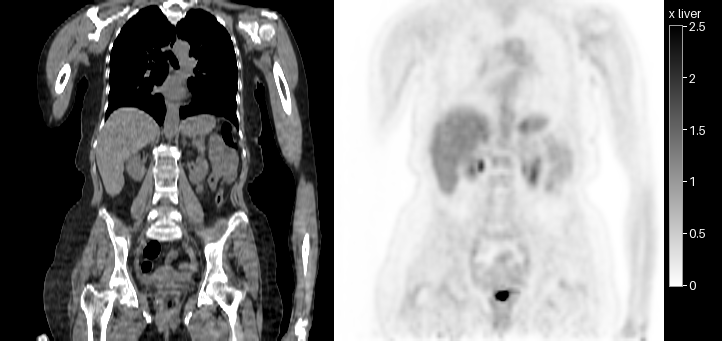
FDG PET/CT, coronal view; left: CT; right: PET, darker meaning more uptake.
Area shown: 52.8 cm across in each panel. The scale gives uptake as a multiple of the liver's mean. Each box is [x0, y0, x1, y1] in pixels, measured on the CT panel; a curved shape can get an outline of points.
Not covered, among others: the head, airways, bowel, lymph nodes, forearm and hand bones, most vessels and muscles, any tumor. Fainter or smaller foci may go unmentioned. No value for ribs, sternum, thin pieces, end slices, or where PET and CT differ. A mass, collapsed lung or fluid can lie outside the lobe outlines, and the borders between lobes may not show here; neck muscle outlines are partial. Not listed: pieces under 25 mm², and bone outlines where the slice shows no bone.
The plane lies in the middle of the trunk.
[{"structure": "left adrenal gland", "location": "[182, 138, 185, 146]"}, {"structure": "right adrenal gland", "location": "[150, 141, 153, 143]"}, {"structure": "left kidney", "location": "[188, 153, 207, 184] and [187, 150, 189, 155]", "uptake": "mean uptake 1.2 times the liver's"}, {"structure": "right kidney", "location": "[126, 153, 144, 180]"}, {"structure": "liver", "location": "[96, 109, 157, 196]", "uptake": "mean uptake on this slice 1.0 times the whole liver's mean"}, {"structure": "left lower lobe", "location": "[180, 78, 237, 127]", "uptake": "mean uptake 0.2 times the liver's"}, {"structure": "right lower lobe", "location": "[105, 63, 167, 124]", "uptake": "mean uptake 0.3 times the liver's"}, {"structure": "right middle lobe", "location": "[110, 69, 143, 80]"}, {"structure": "left upper lobe", "location": "[177, 9, 237, 87]", "uptake": "mean uptake 0.2 times the liver's"}, {"structure": "right upper lobe", "location": "[110, 6, 174, 71]", "uptake": "mean uptake 0.2 times the liver's"}, {"structure": "pancreas", "location": "[195, 138, 204, 152]"}, {"structure": "stomach", "location": "[181, 113, 215, 137]", "uptake": "mean uptake 0.9 times the liver's"}, {"structure": "left atrium", "location": "[161, 78, 183, 99]", "uptake": "mean uptake 0.8 times the liver's"}, {"structure": "aorta", "location": "[164, 106, 179, 137] and [175, 41, 189, 55]", "uptake": "mean uptake 0.8 times the liver's"}, {"structure": "pulmonary artery", "location": "[181, 59, 194, 68]"}, {"structure": "left gluteus medius", "location": "[232, 222, 256, 281]", "uptake": "mean uptake 0.2 times the liver's"}, {"structure": "right gluteus medius", "location": "[78, 216, 107, 290]", "uptake": "mean uptake 0.3 times the liver's"}, {"structure": "left gluteus minimus", "location": "[221, 247, 241, 284]"}, {"structure": "right gluteus minimus", "location": "[97, 247, 113, 284]"}, {"structure": "left psoas", "location": "[180, 166, 201, 221]", "uptake": "mean uptake 0.2 times the liver's"}, {"structure": "left iliopsoas", "location": "[202, 222, 225, 240]"}, {"structure": "right psoas", "location": "[131, 166, 151, 218]", "uptake": "mean uptake 0.3 times the liver's"}, {"structure": "right iliacus", "location": "[114, 219, 127, 237]"}, {"structure": "left ilium and acetabulum", "location": "outline 235,213 245,213 248,221 246,224 241,221 224,241 221,253 221,268 226,275 226,281 216,281 212,287 209,287 211,302 201,302 200,306 198,306 199,294 207,271 206,244 214,244 215,241 220,240 224,232 227,231 231,216 234,216", "uptake": "mean uptake 0.3 times the liver's"}, {"structure": "left inferior pubic (ischiopubic) ramus and ischium", "location": "[184, 313, 190, 324]"}, {"structure": "right ilium and acetabulum", "location": "outline 99,210 105,210 108,213 113,222 114,234 118,238 124,238 126,241 125,268 130,284 135,291 137,306 127,306 127,303 123,302 122,299 123,288 112,287 110,284 115,265 115,253 105,219 99,215", "uptake": "mean uptake 0.4 times the liver's"}, {"structure": "right inferior pubic (ischiopubic) ramus", "location": "[143, 313, 150, 321]"}, {"structure": "sacrum", "location": "[147, 225, 181, 240]", "uptake": "mean uptake 0.6 times the liver's"}, {"structure": "left femur", "location": "outline 215,278 220,278 221,282 226,282 230,288 235,288 236,291 240,291 243,294 240,302 237,303 234,322 236,340 232,340 229,316 216,299 209,299 207,288 209,282 214,282", "uptake": "mean uptake 0.3 times the liver's"}, {"structure": "right femur", "location": "[81, 282, 125, 340]", "uptake": "mean uptake 0.3 times the liver's"}, {"structure": "left humerus", "location": "[274, 63, 290, 115] and [259, 22, 273, 40]", "uptake": "mean uptake 0.2 times the liver's"}, {"structure": "right humerus", "location": "[56, 66, 69, 93]", "uptake": "mean uptake 0.2 times the liver's"}, {"structure": "left scapula", "location": "[240, 22, 260, 43] and [263, 13, 275, 21]", "uptake": "mean uptake 0.4 times the liver's"}, {"structure": "right scapula", "location": "outline 89,9 97,9 97,18 101,19 102,22 105,19 111,19 112,16 116,16 118,13 118,18 114,18 110,24 106,24 102,28 98,40 89,40 89,34 94,34 96,30 94,22 87,15"}, {"structure": "vertebrae (parts of 7 levels)", "location": "[164, 0, 196, 8] and [167, 9, 180, 24] and [158, 144, 174, 149] and [153, 153, 178, 171] and [154, 172, 177, 190] and [153, 191, 176, 202] and [147, 210, 158, 218] and [155, 210, 180, 224]", "uptake": "mean uptake 0.6 times the liver's"}, {"structure": "right ribs", "location": "[160, 6, 165, 15] and [128, 9, 137, 18] and [116, 28, 119, 37] and [109, 44, 112, 49] and [106, 56, 109, 62] and [106, 69, 108, 77] and [106, 84, 109, 96] and [104, 103, 107, 112] and [100, 119, 102, 127] and [93, 141, 96, 146]"}, {"structure": "left ribs", "location": "[182, 13, 185, 18] and [218, 19, 223, 24] and [231, 38, 234, 43] and [235, 47, 238, 55] and [237, 63, 240, 68] and [238, 81, 240, 90] and [236, 94, 239, 102] and [237, 109, 239, 121] and [239, 131, 242, 137] and [243, 150, 245, 155]"}]
There is also increased uptake at [161, 291, 174, 299] (peak above 2.5 times the liver's mean, the top of the scale).